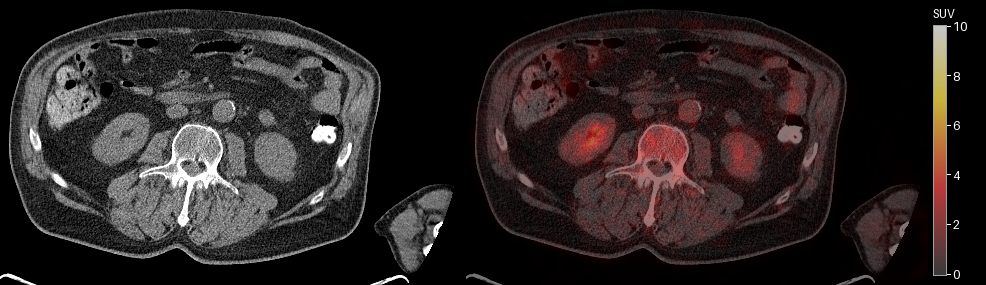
18F-FDG PET/CT, axial view; CT on the left, PET fused with CT on the right.
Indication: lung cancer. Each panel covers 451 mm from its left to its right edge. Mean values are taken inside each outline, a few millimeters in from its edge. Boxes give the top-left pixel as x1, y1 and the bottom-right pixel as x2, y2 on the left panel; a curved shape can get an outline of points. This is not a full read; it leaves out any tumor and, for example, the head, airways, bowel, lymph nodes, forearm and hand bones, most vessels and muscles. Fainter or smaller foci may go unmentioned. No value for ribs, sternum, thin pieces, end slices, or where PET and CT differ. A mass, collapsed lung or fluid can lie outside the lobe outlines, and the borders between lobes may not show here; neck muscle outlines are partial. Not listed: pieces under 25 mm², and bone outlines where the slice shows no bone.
Abdominal level.
Structures:
Left kidney: x1=254 y1=132 x2=295 y2=179; SUVmean 1.7
Right kidney: x1=93 y1=112 x2=149 y2=164; SUVmean 2.0
Aorta: x1=213 y1=99 x2=235 y2=122; SUVmean 1.4
Inferior vena cava: x1=167 y1=103 x2=187 y2=118; SUVmean 0.8
Left deep back muscles: x1=193 y1=189 x2=258 y2=242; SUVmean 0.7
Right deep back muscles: x1=114 y1=179 x2=180 y2=236; SUVmean 0.7
Left psoas: x1=227 y1=134 x2=244 y2=176; SUVmean 1.0
Right psoas: x1=142 y1=132 x2=167 y2=161; SUVmean 0.8
Vertebrae (parts of two levels): outline 185,125 206,126 217,132 221,156 215,171 237,191 223,182 208,182 205,187 198,179 193,182 186,211 182,213 188,184 183,176 173,185 163,173 141,174 170,162 174,137 and x1=178 y1=211 x2=187 y2=225; SUVmean 2.4
Right ribs: x1=30 y1=128 x2=40 y2=148 and x1=54 y1=174 x2=64 y2=185
Left ribs: x1=338 y1=143 x2=350 y2=165 and x1=311 y1=191 x2=323 y2=202
On PET there is increased uptake at x1=121 y1=137 x2=129 y2=146 and x1=126 y1=128 x2=134 y2=133, in or next to the right kidney (highest among them: peak SUV 4.6 in this picture).